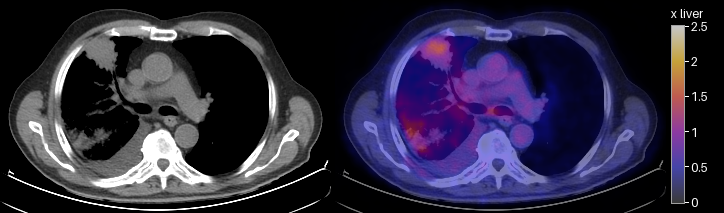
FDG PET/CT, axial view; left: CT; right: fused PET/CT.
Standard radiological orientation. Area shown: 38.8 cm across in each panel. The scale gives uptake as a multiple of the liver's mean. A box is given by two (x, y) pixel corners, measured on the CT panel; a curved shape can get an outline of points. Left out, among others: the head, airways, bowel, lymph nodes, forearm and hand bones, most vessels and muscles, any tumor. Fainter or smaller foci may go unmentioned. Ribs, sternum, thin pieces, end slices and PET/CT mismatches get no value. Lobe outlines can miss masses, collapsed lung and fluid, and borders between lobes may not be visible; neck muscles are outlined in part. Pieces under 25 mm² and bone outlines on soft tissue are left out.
Chest.
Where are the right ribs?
At (109, 30)-(116, 35) and outline (77, 47) (79, 49) (66, 70) (61, 90) (59, 95) (56, 96) (55, 89) (60, 70) (68, 56) and (56, 125)-(70, 157) and outline (143, 150) (150, 156) (149, 164) (132, 182) (114, 186) (100, 186) (94, 183) (128, 172) (142, 161).
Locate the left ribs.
At (210, 28)-(231, 35) and (268, 80)-(274, 116) and (236, 141)-(264, 173) and outline (179, 153) (185, 163) (197, 172) (209, 177) (209, 180) (194, 182) (176, 163) (175, 158).
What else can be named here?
Sternum: (150, 28)-(176, 40)
Right upper lobe: (64, 57)-(109, 102) and (118, 37)-(140, 61)
Right scapula: outline (30, 122) (40, 125) (43, 137) (49, 147) (48, 149) (59, 161) (70, 165) (73, 170) (61, 165) (51, 156) (46, 150) (41, 136) (30, 127)
Pulmonary artery: outline (178, 73) (185, 77) (190, 90) (204, 108) (203, 118) (195, 120) (190, 117) (172, 95) (144, 98) (132, 96) (135, 92) (148, 91) (163, 85); mean uptake 0.8 times the liver's
Left upper lobe: (175, 36)-(267, 139); mean uptake 0.2 times the liver's
Right deep back muscles: (135, 177)-(159, 191)
Left deep back muscles: (167, 178)-(191, 191); mean uptake 0.4 times the liver's
Left scapula: outline (290, 130) (295, 130) (298, 133) (293, 139) (287, 140) (281, 145) (276, 157) (264, 167) (246, 175) (248, 171) (263, 166) (277, 153) (282, 139)
Aorta: (144, 54)-(172, 81) and (175, 123)-(198, 148); mean uptake 0.8 times the liver's
Left lower lobe: (186, 123)-(257, 173); mean uptake 0.2 times the liver's
Vertebrae (parts of two levels): (151, 131)-(175, 146) and outline (150, 142) (155, 149) (175, 147) (174, 164) (191, 182) (186, 182) (172, 173) (155, 173) (137, 182) (136, 178) (152, 162) (148, 149) and (160, 175)-(165, 187)
Focal uptake in the chest, right of the midline, at (74, 129)-(77, 134): peak uptake 1.4 times the liver's mean.